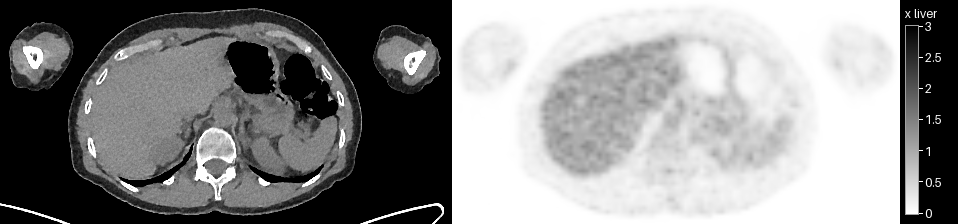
FDG PET/CT, axial slice; CT on the left, PET in inverted gray scale on the right.
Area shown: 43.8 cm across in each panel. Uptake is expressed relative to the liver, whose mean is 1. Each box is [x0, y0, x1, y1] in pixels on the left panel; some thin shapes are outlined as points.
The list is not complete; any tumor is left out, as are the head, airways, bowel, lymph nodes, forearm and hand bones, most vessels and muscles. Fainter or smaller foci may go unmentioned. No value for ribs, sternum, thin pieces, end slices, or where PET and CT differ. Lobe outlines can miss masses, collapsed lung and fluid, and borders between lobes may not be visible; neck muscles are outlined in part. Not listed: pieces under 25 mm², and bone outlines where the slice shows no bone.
Level of the lung bases and upper abdomen.
Left adrenal at [240, 123, 246, 139]. The right adrenal is at [180, 118, 191, 137]. Left kidney: [252, 140, 279, 168]. The right kidney is at [152, 137, 182, 163]. Liver, [91, 37, 233, 179], here 1.0 times the whole liver's mean. The lower lobe of the left lung is at [255, 169, 313, 182]. The lower lobe of the right lung is at [129, 160, 185, 185]. Spleen, [280, 117, 337, 171], about 0.7 x liver. Stomach with its contents [224, 38, 293, 132]: about 0.3 x liver. The aorta is at [214, 104, 236, 125], about 0.8 x liver. IVC at [183, 106, 200, 119]. The left paraspinal muscles are at [223, 178, 289, 204], about 0.2 x liver. The right paraspinal muscles are at [148, 179, 212, 203], about 0.2 x liver. Left humerus [404, 49, 426, 74]: about 0.1 x liver. Right humerus, [23, 44, 42, 68], about 0.1 x liver. Vertebrae (parts of two levels), [194, 127, 236, 180] and [200, 173, 231, 198], about 0.5 x liver. The right ribs are at [114, 50, 127, 60] and [96, 70, 105, 84] and [85, 99, 90, 114] and [88, 139, 95, 157] and [163, 176, 173, 184] and [122, 182, 138, 191]. Left ribs at [322, 65, 332, 80] and [337, 91, 343, 106] and [339, 130, 344, 147] and [302, 175, 318, 186] and [259, 178, 269, 185].